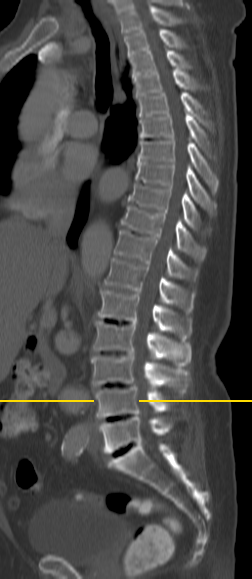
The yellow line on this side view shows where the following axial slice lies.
The line crosses the L4 vertebral body.
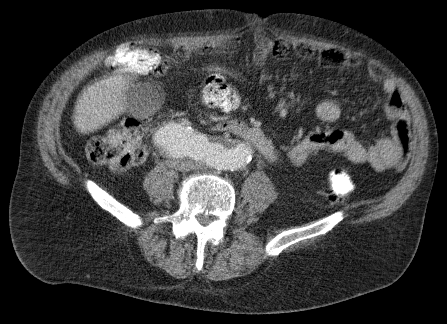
Transverse CT slice, soft-tissue window.
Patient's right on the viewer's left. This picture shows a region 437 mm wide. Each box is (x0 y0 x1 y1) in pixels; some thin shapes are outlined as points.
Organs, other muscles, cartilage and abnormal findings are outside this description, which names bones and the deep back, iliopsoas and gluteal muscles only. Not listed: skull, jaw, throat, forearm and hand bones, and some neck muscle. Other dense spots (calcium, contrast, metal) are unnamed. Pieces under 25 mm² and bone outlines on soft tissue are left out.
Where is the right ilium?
Outline 86,180 93,181 109,197 138,215 141,225 132,228 103,208 89,193.
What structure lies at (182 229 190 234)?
Part of L3.
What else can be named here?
Left ilium: outline 340,210 344,216 325,233 297,240 275,256 266,254 266,244 282,232 316,223
L4 vertebra: outline 203,175 230,184 235,202 224,217 202,211 193,215 202,227 216,221 224,223 221,237 209,237 205,241 199,270 196,265 199,243 196,232 183,226 177,237 171,222 154,220 175,214 182,205 185,184 191,178
Left psoas: (243 172 273 216)
Left deep back muscles: (208 238 259 279)
Right psoas: (146 164 176 203)
Right deep back muscles: (140 227 195 276)